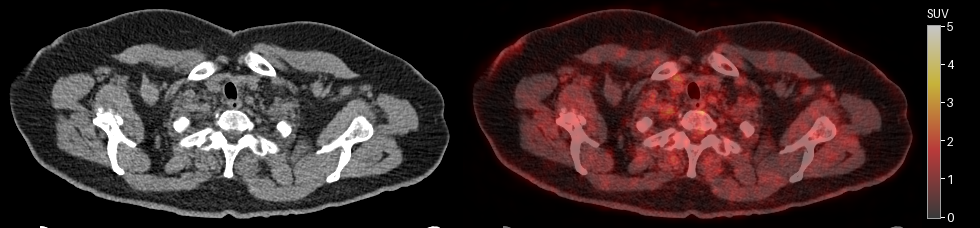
PET/CT with FDG, transverse slice; CT on the left, PET fused with CT on the right.
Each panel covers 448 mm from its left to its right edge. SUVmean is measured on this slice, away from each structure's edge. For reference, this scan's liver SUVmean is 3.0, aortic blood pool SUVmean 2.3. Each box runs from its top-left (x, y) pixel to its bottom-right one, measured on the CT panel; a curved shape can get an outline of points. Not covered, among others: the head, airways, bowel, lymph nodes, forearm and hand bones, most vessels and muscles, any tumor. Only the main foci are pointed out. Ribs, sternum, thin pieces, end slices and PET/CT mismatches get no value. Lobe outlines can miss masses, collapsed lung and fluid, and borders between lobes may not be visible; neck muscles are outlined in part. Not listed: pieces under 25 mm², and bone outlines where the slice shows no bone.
Lower neck and top of the chest.
Left thyroid lobe at (232, 76) to (244, 86). The left deep back muscles are at (235, 150) to (261, 179), SUVmean 1.4. The right deep back muscles are at (195, 150) to (223, 172), SUVmean 1.5. Left clavicle (247, 53) to (275, 76): SUVmean 1.2. The right clavicle is at (189, 62) to (213, 80). Left scapula, outline (359, 116) (370, 124) (372, 134) (351, 146) (349, 159) (338, 178) (327, 181) (337, 167) (339, 155) (334, 151) (317, 154) (317, 145) (322, 141) (325, 145) (333, 141), SUVmean 1.2. Right scapula, outline (100, 109) (119, 117) (119, 129) (136, 144) (117, 147) (116, 161) (123, 171) (121, 174) (112, 167) (108, 135) (93, 122), SUVmean 1.3. The vertebrae (parts of two levels) are at (219, 110) to (249, 129) and (199, 132) to (224, 149) and (241, 135) to (265, 154) and outline (222, 140) (227, 144) (237, 144) (241, 140) (247, 142) (247, 145) (242, 146) (232, 160) (231, 177) (224, 176) (227, 158) (219, 143), SUVmean 1.5. Right ribs at (175, 118) to (188, 131) and (180, 128) to (212, 146). Left ribs at (278, 123) to (289, 135) and (260, 137) to (277, 152).